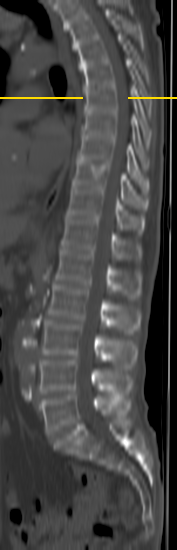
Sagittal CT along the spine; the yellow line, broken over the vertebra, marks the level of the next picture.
The line runs through the body of T7.
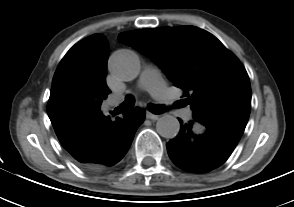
Axial CT, soft-tissue window.
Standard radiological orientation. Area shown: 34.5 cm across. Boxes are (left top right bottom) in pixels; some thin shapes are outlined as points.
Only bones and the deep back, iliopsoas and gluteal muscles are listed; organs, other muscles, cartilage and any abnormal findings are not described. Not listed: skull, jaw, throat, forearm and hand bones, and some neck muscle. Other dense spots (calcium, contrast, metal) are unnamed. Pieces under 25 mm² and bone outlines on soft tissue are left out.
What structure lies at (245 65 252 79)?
Left 4th rib.
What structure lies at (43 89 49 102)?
Right 4th rib.
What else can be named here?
Right deep back muscles: (119 174 142 186)
Sternum: (135 17 158 27)
Right 3rd rib: (59 38 79 60)
Right 5th rib: (44 115 50 129)
Right 6th rib: (51 140 60 154)
T7 vertebra: (121 129 172 178)
Left 5th rib: (251 96 256 109)
Part of T6: (145 176 149 184)
Left 7th rib: (224 146 241 170)
Right scapula: (27 134 63 167)
Left deep back muscles: (152 175 174 186)
Left 6th rib: (245 120 252 135)
Right 7th rib: (68 163 83 177)
Left scapula: (232 133 267 168)
Left 3rd rib: (207 29 226 46)